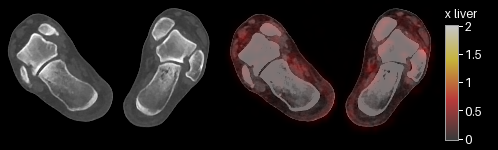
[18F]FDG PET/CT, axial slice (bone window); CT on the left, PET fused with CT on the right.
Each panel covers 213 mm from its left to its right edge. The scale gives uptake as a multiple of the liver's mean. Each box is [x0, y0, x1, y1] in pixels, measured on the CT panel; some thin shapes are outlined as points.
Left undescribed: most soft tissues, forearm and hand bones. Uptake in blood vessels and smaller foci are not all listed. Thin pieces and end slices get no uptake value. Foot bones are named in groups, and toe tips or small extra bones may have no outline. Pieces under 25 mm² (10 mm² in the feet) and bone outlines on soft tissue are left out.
The slice passes through the ankles or feet.
On this slice:
- Left fibula: [184, 48, 205, 79]; mean uptake 0.1 times the liver's
- Right fibula: [19, 64, 33, 86]
- Left tibia: [152, 17, 177, 43]; mean uptake 0.2 times the liver's
- Right tibia: [37, 22, 59, 40]
- Left tarsal bones: [137, 27, 197, 115]; mean uptake 0.1 times the liver's
- Right tarsal bones: [17, 31, 96, 110]; mean uptake 0.1 times the liver's